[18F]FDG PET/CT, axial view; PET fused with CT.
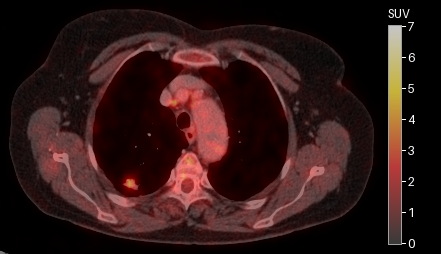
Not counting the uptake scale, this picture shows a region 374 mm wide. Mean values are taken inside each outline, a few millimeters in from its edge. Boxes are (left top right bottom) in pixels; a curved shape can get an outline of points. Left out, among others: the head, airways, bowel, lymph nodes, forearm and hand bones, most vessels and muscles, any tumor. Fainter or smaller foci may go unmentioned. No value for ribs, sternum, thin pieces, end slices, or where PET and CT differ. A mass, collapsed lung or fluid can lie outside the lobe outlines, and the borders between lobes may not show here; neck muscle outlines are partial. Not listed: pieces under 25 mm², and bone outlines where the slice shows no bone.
Chest.
| Structure | Location | Uptake |
|---|---|---|
| upper lobe of the left lung | (203 62 287 200) | mean SUV 0.4 |
| upper lobe of the right lung | (95 58 187 195) | mean SUV 0.5 |
| aorta | (192 99 227 160) | mean SUV 1.9 |
| left paraspinal muscles | (191 201 216 220) | mean SUV 0.9 |
| right paraspinal muscles | (152 199 182 220) | mean SUV 1.2 |
| left scapula | outline 314,166 323,167 323,172 313,176 306,183 302,194 294,202 278,210 270,225 255,226 257,221 268,217 298,195 | - |
| right scapula | outline 55,153 67,155 73,183 102,211 112,214 114,221 98,217 95,205 71,185 67,167 54,159 | - |
| sternum | (174 49 216 65) | - |
| vertebrae (parts of two levels) | (177 153 202 172) and outline 177,175 196,175 199,186 213,196 213,201 197,198 186,208 179,198 161,198 175,186 | mean SUV 2.3 |
| right ribs | (120 52 137 66) and (89 147 97 171) and (168 172 174 183) and (109 195 134 206) | - |
| left ribs | (240 56 285 111) and (281 161 288 178) and (201 173 210 187) and (246 199 263 208) | - |